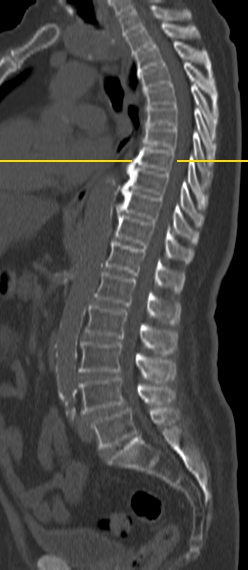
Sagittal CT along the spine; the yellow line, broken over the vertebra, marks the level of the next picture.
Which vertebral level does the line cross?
Level: T8.
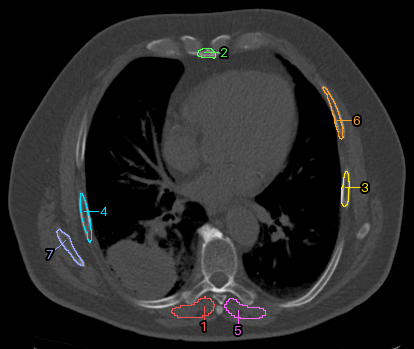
CT, axial slice, bone window.
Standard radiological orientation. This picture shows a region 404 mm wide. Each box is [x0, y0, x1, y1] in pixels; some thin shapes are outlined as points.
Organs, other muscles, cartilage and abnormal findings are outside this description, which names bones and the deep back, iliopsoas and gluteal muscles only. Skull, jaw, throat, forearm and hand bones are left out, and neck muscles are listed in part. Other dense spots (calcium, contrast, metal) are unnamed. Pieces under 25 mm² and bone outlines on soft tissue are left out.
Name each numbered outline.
1: right paraspinal muscles
2: sternum
3: left rib
4: right rib
5: left paraspinal muscles
6: left rib
7: right scapula
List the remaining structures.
Part of T6: [217, 305, 222, 313]
Part of T7: [212, 294, 225, 303]
T8: [186, 235, 253, 304]
Left scapula: [358, 224, 369, 238]
Right ribs: [77, 119, 85, 167] and [137, 294, 182, 307]
Left rib: outline 341,241 336,263 315,295 296,305 277,305 299,299 308,293 327,270